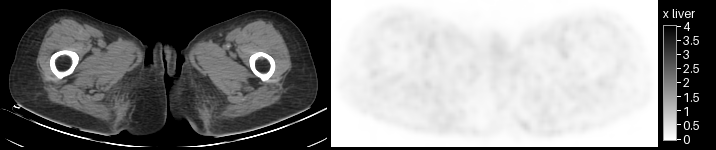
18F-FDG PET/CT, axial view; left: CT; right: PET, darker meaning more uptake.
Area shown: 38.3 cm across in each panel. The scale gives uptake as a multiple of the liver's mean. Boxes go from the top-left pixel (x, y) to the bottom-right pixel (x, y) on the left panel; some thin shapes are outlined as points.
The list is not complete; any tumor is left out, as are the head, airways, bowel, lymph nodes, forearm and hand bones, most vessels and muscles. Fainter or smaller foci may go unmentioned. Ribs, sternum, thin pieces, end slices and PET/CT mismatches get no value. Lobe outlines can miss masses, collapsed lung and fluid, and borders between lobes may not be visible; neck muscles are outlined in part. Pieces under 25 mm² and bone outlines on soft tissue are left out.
Level of the upper thighs, below the pelvic bones.
Left gluteus maximus, (226, 87) to (278, 116), about 0.3 x liver. Right gluteus maximus, (48, 87) to (109, 117), about 0.3 x liver. The left femur is at (250, 52) to (274, 81), about 0.2 x liver. The right femur is at (50, 50) to (78, 78), about 0.2 x liver.